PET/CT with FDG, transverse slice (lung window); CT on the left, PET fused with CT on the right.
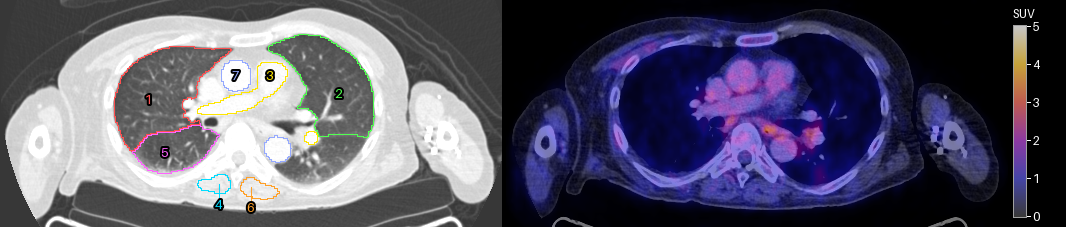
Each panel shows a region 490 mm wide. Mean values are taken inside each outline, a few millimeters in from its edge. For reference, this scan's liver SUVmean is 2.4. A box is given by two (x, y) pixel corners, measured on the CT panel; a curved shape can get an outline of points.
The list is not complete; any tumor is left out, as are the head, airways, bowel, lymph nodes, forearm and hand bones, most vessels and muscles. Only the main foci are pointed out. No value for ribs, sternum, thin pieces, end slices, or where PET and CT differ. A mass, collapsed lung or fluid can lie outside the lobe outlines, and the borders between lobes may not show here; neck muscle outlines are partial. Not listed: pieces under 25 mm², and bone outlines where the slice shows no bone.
The slice passes through the chest.
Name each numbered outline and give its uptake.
1: right upper lobe, SUVmean 0.5, well below the liver
2: left upper lobe, SUVmean 0.5, well below the liver
3: pulmonary artery, SUVmean 1.6, below the liver
4: right deep back muscles, SUVmean 1.0
5: right lower lobe, SUVmean 0.7, well below the liver
6: left deep back muscles, SUVmean 1.0
7: aorta, SUVmean 1.7, below the liver
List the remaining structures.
Left lower lobe: (275, 135)-(365, 184); SUVmean 0.8, well below the liver
Left humerus: (436, 121)-(457, 150); SUVmean 0.5
Right humerus: (29, 125)-(49, 157); SUVmean 0.7
Sternum: (230, 33)-(271, 46)
Vertebrae (parts of two levels): outline (238, 123) (250, 129) (254, 138) (251, 157) (268, 172) (268, 181) (258, 178) (250, 168) (240, 167) (246, 162) (246, 154) (240, 148) (231, 152) (233, 165) (224, 165) (208, 178) (206, 176) (206, 171) (226, 156) (226, 132) and (231, 172)-(242, 185)
Right ribs: (155, 37)-(185, 48) and (115, 55)-(131, 73) and (104, 88)-(113, 108) and (109, 125)-(120, 153) and outline (220, 143) (223, 145) (221, 156) (196, 178) (177, 184) (149, 184) (129, 165) (168, 180) (197, 167)
Left ribs: (315, 29)-(328, 36) and (358, 57)-(371, 74) and (375, 97)-(380, 114) and (361, 134)-(376, 159) and outline (257, 147) (277, 172) (305, 188) (314, 188) (341, 172) (350, 173) (339, 184) (322, 193) (308, 193) (273, 177) (255, 157)